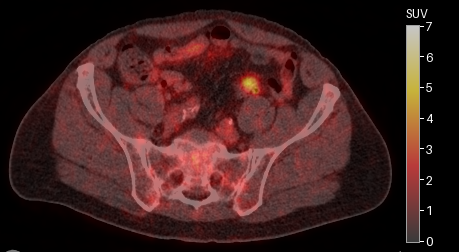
18F-FDG PET/CT, axial slice; fused image.
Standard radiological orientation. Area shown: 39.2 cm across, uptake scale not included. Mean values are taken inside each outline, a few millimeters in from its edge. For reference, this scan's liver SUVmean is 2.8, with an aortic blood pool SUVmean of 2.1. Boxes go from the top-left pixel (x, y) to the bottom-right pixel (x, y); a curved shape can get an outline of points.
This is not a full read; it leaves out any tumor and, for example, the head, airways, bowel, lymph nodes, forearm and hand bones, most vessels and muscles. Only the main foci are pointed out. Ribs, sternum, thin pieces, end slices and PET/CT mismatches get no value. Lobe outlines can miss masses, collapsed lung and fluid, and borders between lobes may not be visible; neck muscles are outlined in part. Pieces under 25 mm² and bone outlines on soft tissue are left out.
The slice passes through the pelvis.
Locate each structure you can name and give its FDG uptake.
Right iliac artery at (172, 98) to (197, 114). Left iliac vein (217, 124) to (239, 141): SUVmean about 2.1, below the liver. The right iliac vein is at (163, 112) to (179, 129). Left deep back muscles (202, 206) to (228, 220): SUVmean about 0.9. Right deep back muscles, (162, 199) to (191, 218), SUVmean about 1.0. Left gluteus maximus (258, 181) to (336, 218): SUVmean about 0.7. Right gluteus maximus, outline (57, 161) (68, 162) (111, 182) (130, 196) (133, 206) (128, 211) (71, 185) (58, 175) (55, 169), SUVmean about 0.6. The left gluteus medius is at (268, 110) to (348, 191), SUVmean about 0.9. The right gluteus medius is at (52, 96) to (128, 180), SUVmean about 0.8. The right gluteus minimus is at outline (72, 84) (76, 86) (80, 101) (102, 127) (102, 131) (81, 117) (74, 103). Left iliopsoas, (238, 89) to (319, 145), SUVmean about 0.9. Right iliopsoas (95, 75) to (164, 135): SUVmean about 0.9. Left ilium, outline (326, 82) (339, 92) (331, 111) (313, 131) (289, 143) (273, 159) (262, 187) (261, 203) (248, 214) (238, 214) (234, 209) (234, 198) (251, 171) (252, 153) (255, 149) (277, 146) (299, 132) (319, 108), SUVmean about 1.2. Right ilium outline (86, 62) (93, 64) (94, 91) (102, 111) (121, 132) (131, 138) (145, 139) (145, 163) (159, 193) (156, 206) (150, 211) (132, 195) (132, 178) (125, 150) (89, 112) (81, 97) (77, 69): SUVmean about 1.2. Sacrum (146, 138) to (251, 209): SUVmean about 1.7.
There is increased uptake outside the named organs at (245, 79) to (252, 85) (peak SUV 5.2 in this picture).